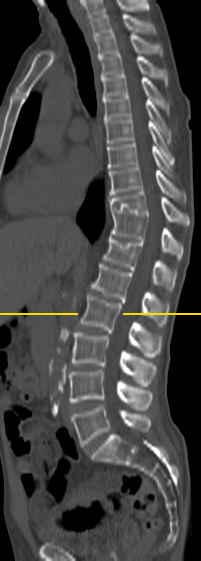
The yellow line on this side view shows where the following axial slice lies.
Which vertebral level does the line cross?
The line crosses the L2 vertebral body.
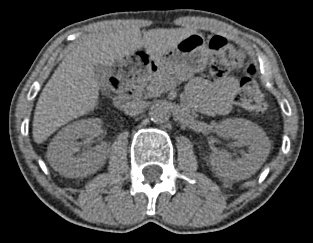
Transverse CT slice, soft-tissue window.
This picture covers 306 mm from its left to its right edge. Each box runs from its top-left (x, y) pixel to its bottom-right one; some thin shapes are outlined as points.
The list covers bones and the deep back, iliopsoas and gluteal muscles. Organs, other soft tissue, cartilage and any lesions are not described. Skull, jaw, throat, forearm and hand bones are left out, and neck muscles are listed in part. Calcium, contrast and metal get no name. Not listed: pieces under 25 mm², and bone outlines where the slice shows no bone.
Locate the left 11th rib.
At (260, 168) to (268, 181).
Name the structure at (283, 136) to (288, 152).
Left 10th rib.
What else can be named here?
Left psoas: (177, 136) to (196, 170)
Right 10th rib: (21, 119) to (28, 134)
Part of L1: outline (161, 182) (165, 184) (166, 189) (157, 193) (154, 199) (153, 214) (147, 214) (149, 195) (143, 190) (138, 190) (138, 187) (140, 184) (148, 185) (149, 189) (153, 190) (155, 185)
Right deep back muscles: (80, 188) to (145, 221)
Right psoas: (109, 135) to (126, 174)
Right 9th rib: (27, 82) to (39, 98)
Right 11th rib: (38, 159) to (46, 172)
Left 9th rib: (281, 99) to (290, 114)
L2 vertebra: (130, 128) to (194, 194)
Left deep back muscles: (158, 184) to (223, 223)